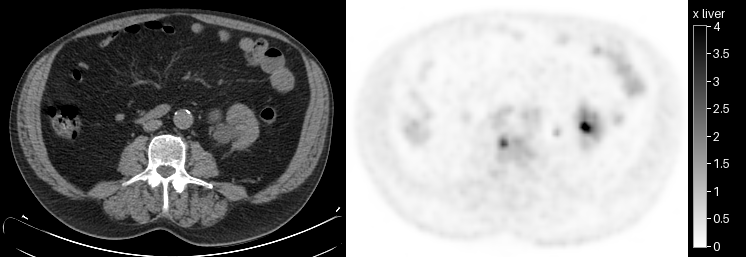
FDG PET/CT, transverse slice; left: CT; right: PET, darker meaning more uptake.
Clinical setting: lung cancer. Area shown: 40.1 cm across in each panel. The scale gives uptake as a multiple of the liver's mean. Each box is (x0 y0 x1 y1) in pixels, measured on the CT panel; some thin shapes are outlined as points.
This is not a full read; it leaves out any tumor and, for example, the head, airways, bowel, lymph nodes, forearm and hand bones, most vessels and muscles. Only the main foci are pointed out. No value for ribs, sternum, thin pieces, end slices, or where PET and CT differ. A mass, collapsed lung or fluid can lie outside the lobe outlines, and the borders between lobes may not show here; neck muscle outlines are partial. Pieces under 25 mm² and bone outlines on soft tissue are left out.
Abdomen.
[{"structure": "left kidney", "location": "(225 103 259 150)", "uptake": "about 1.7 x liver"}, {"structure": "aorta", "location": "(173 110 192 128)", "uptake": "about 0.7 x liver"}, {"structure": "IVC", "location": "(143 120 161 130)"}, {"structure": "left paraspinal muscles", "location": "(171 188 223 225)", "uptake": "about 0.3 x liver"}, {"structure": "right paraspinal muscles", "location": "(106 185 160 221)", "uptake": "about 0.3 x liver"}, {"structure": "left psoas muscle", "location": "(190 143 215 177)", "uptake": "about 0.4 x liver"}, {"structure": "right psoas muscle", "location": "(120 137 145 174)", "uptake": "about 0.4 x liver"}, {"structure": "vertebrae (parts of two levels)", "location": "outline 163,135 179,138 182,142 185,172 211,185 206,187 187,182 181,190 178,181 171,178 166,183 165,207 164,183 160,179 155,178 151,182 137,179 123,184 147,168 150,143 154,138 and (152 180 158 185) and (173 181 178 189)", "uptake": "about 1.1 x liver"}]
Increased uptake in or close to the left kidney lies at (233 117 247 133); peak above the display maximum of 4 x liver.